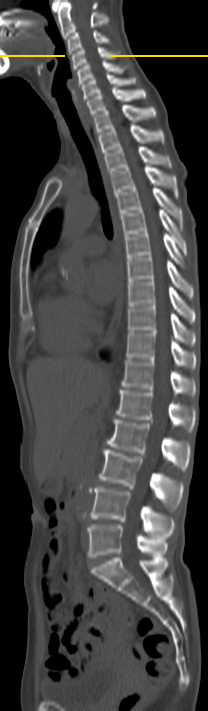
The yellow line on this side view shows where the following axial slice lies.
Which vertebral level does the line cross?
The line crosses the C4 vertebral body.
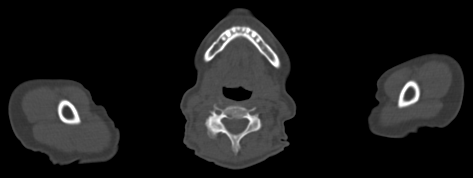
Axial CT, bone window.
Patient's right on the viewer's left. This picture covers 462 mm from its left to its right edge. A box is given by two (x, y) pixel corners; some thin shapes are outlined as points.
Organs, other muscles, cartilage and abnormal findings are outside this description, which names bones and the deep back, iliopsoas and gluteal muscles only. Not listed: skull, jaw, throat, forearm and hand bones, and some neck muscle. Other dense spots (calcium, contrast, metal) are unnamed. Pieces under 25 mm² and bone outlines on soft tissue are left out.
C4: outline (214, 105) (220, 109) (228, 106) (255, 108) (249, 114) (258, 114) (258, 130) (239, 138) (236, 153) (226, 133) (217, 131) (213, 134) (205, 124) (211, 111) (217, 115) (222, 113). The left humerus is at (398, 79)-(420, 107). The right humerus is at (57, 99)-(80, 124).